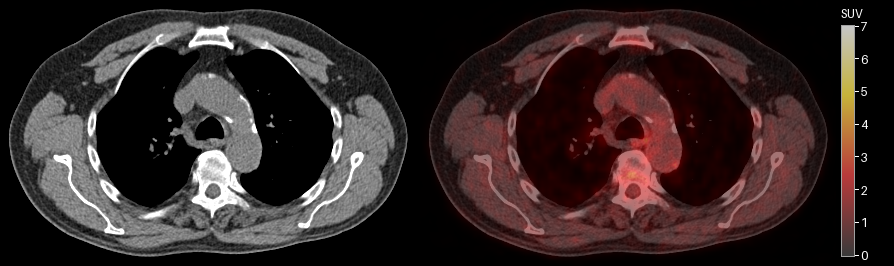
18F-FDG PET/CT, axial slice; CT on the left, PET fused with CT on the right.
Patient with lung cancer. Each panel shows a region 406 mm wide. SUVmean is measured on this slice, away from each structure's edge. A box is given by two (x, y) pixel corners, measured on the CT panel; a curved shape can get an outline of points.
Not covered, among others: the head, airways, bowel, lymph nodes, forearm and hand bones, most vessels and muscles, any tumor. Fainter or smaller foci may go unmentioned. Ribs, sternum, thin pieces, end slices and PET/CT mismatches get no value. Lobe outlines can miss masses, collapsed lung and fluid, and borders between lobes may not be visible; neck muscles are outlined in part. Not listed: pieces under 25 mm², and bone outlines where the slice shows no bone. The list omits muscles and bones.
The slice passes through the chest.
Structures:
Left lower lobe: (241, 160)-(314, 204); SUVmean about 0.5
Right lower lobe: outline (189, 167) (184, 184) (164, 200) (151, 206) (135, 201) (164, 187)
Left upper lobe: (229, 50)-(331, 178); SUVmean about 0.5
Right upper lobe: (97, 48)-(199, 200); SUVmean about 0.5
Aorta: (194, 76)-(262, 172); SUVmean about 1.4